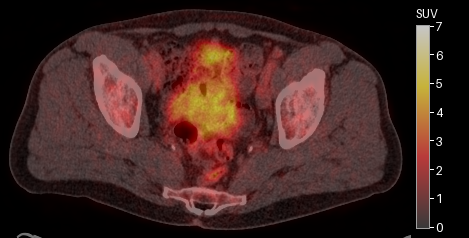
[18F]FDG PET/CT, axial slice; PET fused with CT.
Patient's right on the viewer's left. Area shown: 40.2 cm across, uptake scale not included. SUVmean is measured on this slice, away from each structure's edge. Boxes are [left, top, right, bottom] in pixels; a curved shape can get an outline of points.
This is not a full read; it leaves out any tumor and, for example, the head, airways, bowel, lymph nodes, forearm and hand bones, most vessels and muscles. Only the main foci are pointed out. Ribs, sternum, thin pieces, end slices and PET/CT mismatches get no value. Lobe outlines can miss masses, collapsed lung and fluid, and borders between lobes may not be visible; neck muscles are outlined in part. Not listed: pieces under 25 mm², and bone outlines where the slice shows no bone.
Pelvis.
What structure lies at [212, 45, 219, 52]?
Urinary bladder.
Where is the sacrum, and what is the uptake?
At [163, 187, 245, 214]; SUVmean about 1.3.
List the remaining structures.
Right external iliac artery: [148, 52, 158, 62]
Right ilium: [92, 55, 141, 137]; SUVmean about 1.5
Left external iliac or femoral artery: [260, 60, 278, 79]
Left ilium: [276, 69, 324, 148]; SUVmean about 1.3
Right gluteus medius: [39, 67, 87, 146]; SUVmean about 0.6
Left external iliac vein: [256, 78, 270, 108]; SUVmean about 1.4
Right gluteus maximus: outline 39,135 59,146 88,150 108,160 136,167 155,184 161,199 156,202 145,199 127,186 107,180 43,176 32,166 34,141; SUVmean about 0.4
Left iliopsoas: [271, 46, 338, 88]; SUVmean about 0.7
Left gluteus medius: [306, 78, 381, 160]; SUVmean about 0.6
Right external iliac vein: [152, 63, 162, 85]
Left gluteus minimus: [311, 72, 345, 140]; SUVmean about 0.6
Left gluteus maximus: [251, 153, 381, 206]; SUVmean about 0.5
Right gluteus minimus: [68, 60, 108, 128]; SUVmean about 0.6
Right iliopsoas: [86, 35, 148, 83]; SUVmean about 0.7
There is also increased uptake at [182, 86, 234, 133] (peak SUV 5.1 in this picture).